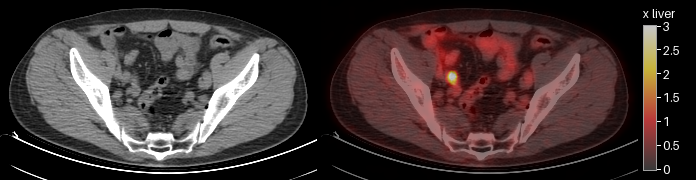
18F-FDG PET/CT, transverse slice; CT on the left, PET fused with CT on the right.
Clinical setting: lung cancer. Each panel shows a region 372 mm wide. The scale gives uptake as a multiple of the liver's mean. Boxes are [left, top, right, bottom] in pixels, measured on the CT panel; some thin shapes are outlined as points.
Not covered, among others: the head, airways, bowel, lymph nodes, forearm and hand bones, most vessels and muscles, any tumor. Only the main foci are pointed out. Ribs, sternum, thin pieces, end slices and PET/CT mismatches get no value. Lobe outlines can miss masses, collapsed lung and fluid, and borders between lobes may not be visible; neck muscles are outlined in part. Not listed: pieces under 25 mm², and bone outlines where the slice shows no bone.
Pelvis.
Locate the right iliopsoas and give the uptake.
At [65, 34, 114, 82]; mean uptake 0.3 times the liver's.
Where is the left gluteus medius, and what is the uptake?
At [229, 57, 291, 121]; mean uptake 0.3 times the liver's.
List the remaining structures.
Left iliac vein: [199, 76, 210, 88]
Right iliac artery: [115, 68, 120, 76]
Right iliac vein: [119, 73, 129, 81]
Right gluteus minimus: outline 55,47 64,52 67,68 84,93 85,100 74,94 59,77 54,62; mean uptake 0.4 times the liver's
Left gluteus maximus: outline 268,115 279,115 280,118 267,132 209,153 196,152 224,130; mean uptake 0.2 times the liver's
Left gluteus minimus: outline 267,56 276,58 268,82 254,95 240,101 240,96 258,78 262,62; mean uptake 0.3 times the liver's
Right gluteus medius: outline 42,50 50,56 56,79 94,114 93,117 65,106 45,106 36,100 31,92 29,75 34,56; mean uptake 0.3 times the liver's
Sacrum: [122, 125, 198, 159]; mean uptake 0.3 times the liver's
Right ilium: outline 72,48 76,50 85,67 106,87 112,114 119,129 118,135 110,131 72,75 69,54; mean uptake 0.5 times the liver's
Left iliac artery: [203, 71, 209, 76]
Right gluteus maximus: outline 41,107 63,109 89,122 99,131 120,142 127,153 118,154 58,129 44,117; mean uptake 0.3 times the liver's
Left ilium: outline 255,54 258,55 255,80 235,100 210,134 200,142 200,125 214,92 237,77; mean uptake 0.4 times the liver's
Left iliopsoas: [210, 40, 264, 85]; mean uptake 0.3 times the liver's
There is increased uptake at [127, 72, 135, 82] (peak above 3 times the liver's mean, the top of the scale).